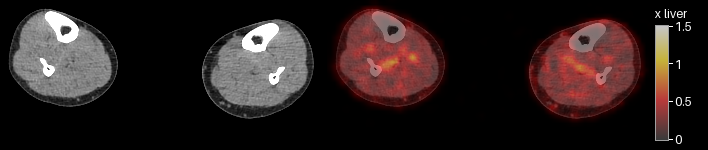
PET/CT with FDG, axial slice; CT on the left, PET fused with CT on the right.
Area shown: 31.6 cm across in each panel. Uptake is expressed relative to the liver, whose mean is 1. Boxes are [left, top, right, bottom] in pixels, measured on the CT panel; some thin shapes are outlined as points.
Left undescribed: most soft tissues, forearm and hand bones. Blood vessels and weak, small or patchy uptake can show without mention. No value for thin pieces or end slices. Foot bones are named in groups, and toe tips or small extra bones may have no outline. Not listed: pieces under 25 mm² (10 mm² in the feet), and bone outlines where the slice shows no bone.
The slice passes through the lower legs.
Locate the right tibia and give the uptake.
At [45, 11, 78, 43]; mean uptake 0.1 times the liver's.
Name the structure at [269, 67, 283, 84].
Left fibula.
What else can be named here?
Right fibula: [40, 58, 54, 76]
Left tibia: [242, 23, 278, 52]; mean uptake 0.1 times the liver's